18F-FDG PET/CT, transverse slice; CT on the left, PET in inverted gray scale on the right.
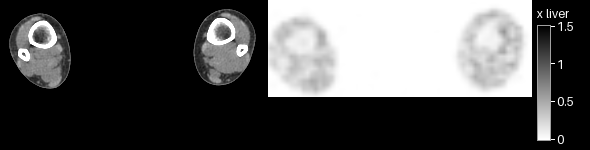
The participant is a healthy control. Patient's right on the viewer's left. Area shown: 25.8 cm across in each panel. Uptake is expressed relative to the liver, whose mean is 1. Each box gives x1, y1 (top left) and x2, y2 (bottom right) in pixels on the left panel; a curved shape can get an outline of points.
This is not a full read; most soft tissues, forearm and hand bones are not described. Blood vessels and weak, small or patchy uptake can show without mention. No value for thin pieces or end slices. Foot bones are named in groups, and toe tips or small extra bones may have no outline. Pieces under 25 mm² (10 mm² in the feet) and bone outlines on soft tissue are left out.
The slice passes through the lower legs.
[{"structure": "left fibula", "location": "x1=236 y1=44 x2=247 y2=56"}, {"structure": "right fibula", "location": "x1=18 y1=48 x2=29 y2=60"}, {"structure": "left tibia", "location": "x1=207 y1=17 x2=235 y2=45", "uptake": "about 0.1 x liver"}, {"structure": "right tibia", "location": "x1=28 y1=20 x2=56 y2=48", "uptake": "about 0.2 x liver"}]